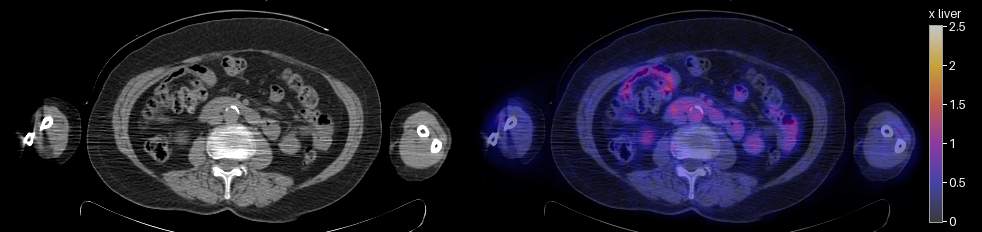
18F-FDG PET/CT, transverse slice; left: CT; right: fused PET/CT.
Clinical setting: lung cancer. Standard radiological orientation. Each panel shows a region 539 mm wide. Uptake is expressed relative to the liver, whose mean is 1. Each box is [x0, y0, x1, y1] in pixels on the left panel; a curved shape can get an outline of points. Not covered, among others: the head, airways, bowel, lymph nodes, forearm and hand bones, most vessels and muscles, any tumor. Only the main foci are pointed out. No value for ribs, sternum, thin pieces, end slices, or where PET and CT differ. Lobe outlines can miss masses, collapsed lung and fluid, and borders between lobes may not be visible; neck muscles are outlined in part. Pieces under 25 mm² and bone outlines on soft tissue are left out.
The slice passes through the abdomen.
Structures:
Right kidney: [175, 131, 187, 144]
Aorta: [223, 106, 238, 122]; mean uptake 0.9 times the liver's
Inferior vena cava: [209, 114, 222, 125]
Left deep back muscles: [233, 176, 281, 205]; mean uptake 0.4 times the liver's
Right deep back muscles: [170, 177, 222, 202]; mean uptake 0.3 times the liver's
Left psoas: [253, 134, 270, 168]; mean uptake 0.3 times the liver's
Right psoas: [188, 138, 204, 166]; mean uptake 0.4 times the liver's
Vertebrae (parts of two levels): [236, 127, 247, 133] and [207, 135, 244, 158] and [242, 166, 246, 173] and outline 215,169 220,169 227,173 234,169 240,171 240,174 230,178 228,198 225,197 225,180 222,176 214,174